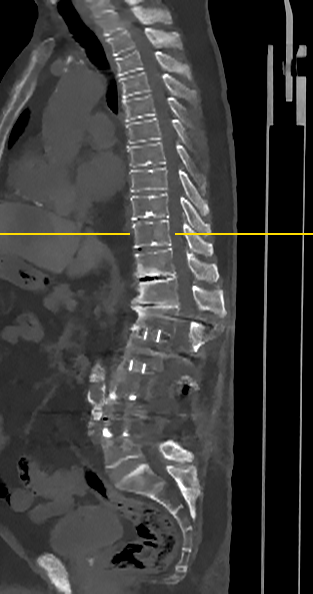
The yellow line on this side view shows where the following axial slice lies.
Level: T10.
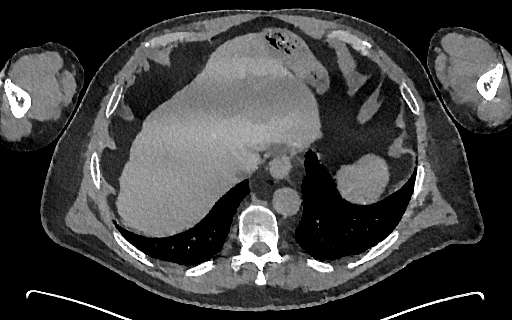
Transverse CT slice, soft-tissue window.
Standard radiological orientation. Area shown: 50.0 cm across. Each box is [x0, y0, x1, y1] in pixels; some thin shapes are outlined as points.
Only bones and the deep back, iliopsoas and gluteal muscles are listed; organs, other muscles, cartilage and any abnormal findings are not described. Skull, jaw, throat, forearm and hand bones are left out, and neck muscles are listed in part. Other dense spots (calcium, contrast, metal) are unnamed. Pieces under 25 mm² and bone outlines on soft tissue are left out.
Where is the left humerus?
At [477, 62, 503, 99].
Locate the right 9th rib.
Outline 114,233 122,236 127,243 143,253 146,260 153,266 141,262 139,258 127,252 117,242.
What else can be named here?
Right 7th rib: [106, 86, 122, 115]
Right humerus: [3, 78, 31, 117]
Right 10th rib: [184, 261, 213, 276]
Part of T9: [258, 275, 264, 283]
Left 7th rib: [401, 84, 417, 114]
Right deep back muscles: [194, 264, 254, 288]
Left 8th rib: [414, 166, 424, 198]
T10 vertebra: [239, 206, 278, 248] and [232, 252, 280, 271]
Right 8th rib: [91, 153, 99, 188]
Left deep back muscles: [266, 263, 327, 288]
Left 10th rib: [308, 259, 334, 271]
Left 9th rib: outline 395,232 397,233 396,238 384,251 362,263 348,266 348,264 356,263 364,258 375,246